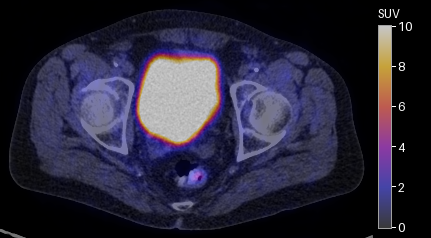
18F-FDG PET/CT, axial view; fused image.
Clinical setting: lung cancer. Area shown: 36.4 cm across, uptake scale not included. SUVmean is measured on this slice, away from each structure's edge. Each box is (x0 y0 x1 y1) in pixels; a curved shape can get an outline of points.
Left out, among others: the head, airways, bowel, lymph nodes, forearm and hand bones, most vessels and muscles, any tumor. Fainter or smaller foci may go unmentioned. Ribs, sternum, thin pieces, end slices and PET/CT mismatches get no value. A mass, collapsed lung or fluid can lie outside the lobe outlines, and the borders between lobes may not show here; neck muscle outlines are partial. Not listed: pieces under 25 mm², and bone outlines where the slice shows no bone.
The slice passes through the pelvis.
[{"structure": "urinary bladder", "location": "(137 52 220 141)", "uptake": "peak above SUV 10, the top of the scale"}, {"structure": "left external iliac or femoral artery", "location": "(250 62 260 71)"}, {"structure": "right external iliac or femoral artery", "location": "(113 58 121 66)"}, {"structure": "left external iliac or femoral vein", "location": "(238 64 249 75)"}, {"structure": "right external iliac or femoral vein", "location": "(121 61 134 74)"}, {"structure": "left gluteus maximus", "location": "outline 326,147 331,147 334,152 332,166 326,174 262,192 229,211 215,212 210,208 210,204 245,173", "uptake": "SUVmean 0.6"}, {"structure": "right gluteus maximus", "location": "outline 39,138 56,149 75,150 112,167 155,199 158,208 142,211 91,183 47,171 39,160", "uptake": "SUVmean 0.6"}, {"structure": "left gluteus medius", "location": "(295 98 332 151)", "uptake": "SUVmean 0.6"}, {"structure": "right gluteus medius", "location": "(32 81 69 146)", "uptake": "SUVmean 0.7"}, {"structure": "left gluteus minimus", "location": "outline 307,90 311,90 314,95 308,123 294,141 287,143 287,133 301,114", "uptake": "SUVmean 0.7"}, {"structure": "right gluteus minimus", "location": "outline 61,87 64,89 67,105 89,138 79,135 62,115 58,103", "uptake": "SUVmean 0.9"}, {"structure": "left iliopsoas", "location": "(253 59 295 85)", "uptake": "SUVmean 1.2"}, {"structure": "right iliopsoas", "location": "(75 52 115 75)", "uptake": "SUVmean 0.9"}, {"structure": "left hip bone around the acetabulum", "location": "(230 79 285 162)", "uptake": "SUVmean 0.9"}, {"structure": "right ilium and acetabulum", "location": "(81 76 134 154)", "uptake": "SUVmean 1.0"}, {"structure": "coccyx or lowest sacrum", "location": "(172 201 192 209)"}, {"structure": "left femur", "location": "(248 90 292 135)", "uptake": "SUVmean 0.6"}, {"structure": "right femur", "location": "(78 91 116 128)", "uptake": "SUVmean 0.8"}]